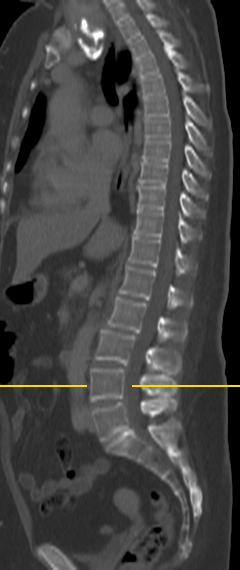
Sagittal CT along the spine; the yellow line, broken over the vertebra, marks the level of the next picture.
The line runs through the body of L4.
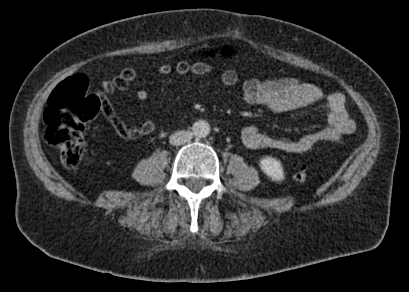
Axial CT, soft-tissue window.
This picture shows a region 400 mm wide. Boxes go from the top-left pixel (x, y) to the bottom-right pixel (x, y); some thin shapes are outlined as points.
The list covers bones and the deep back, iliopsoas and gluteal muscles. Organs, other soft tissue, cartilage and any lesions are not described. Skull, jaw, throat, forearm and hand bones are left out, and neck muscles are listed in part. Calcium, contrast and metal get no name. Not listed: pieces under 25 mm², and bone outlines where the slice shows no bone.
L4 vertebra: (166, 142) to (225, 232). Left deep back muscles at (202, 200) to (261, 244). The right deep back muscles are at (122, 198) to (189, 242). Left psoas: (227, 154) to (256, 190). Right psoas: (136, 151) to (169, 184).